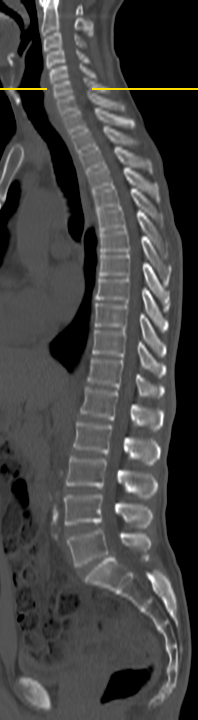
Sagittal CT along the spine; the yellow line, broken over the vertebra, marks the level of the next picture.
The line crosses the C6 vertebral body.
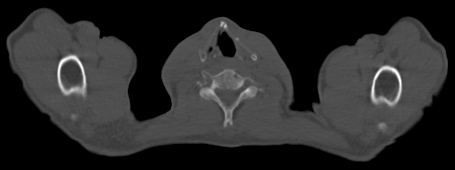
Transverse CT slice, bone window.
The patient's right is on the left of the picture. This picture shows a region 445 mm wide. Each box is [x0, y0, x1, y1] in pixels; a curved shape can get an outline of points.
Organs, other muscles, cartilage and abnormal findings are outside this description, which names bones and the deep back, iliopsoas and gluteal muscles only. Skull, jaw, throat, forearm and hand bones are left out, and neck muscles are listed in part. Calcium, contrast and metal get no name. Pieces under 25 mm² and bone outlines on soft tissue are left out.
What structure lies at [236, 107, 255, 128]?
Left paraspinal muscles (part).
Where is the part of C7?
At [239, 86, 260, 95].
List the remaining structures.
Left scapula: [377, 123, 387, 132]
C6: outline 227,69 254,81 245,78 238,88 216,86 212,90 225,106 231,106 239,96 252,95 238,102 231,113 231,125 224,126 224,110 212,98 202,97 199,94 202,87 196,82 204,81 206,83 201,86 209,87 213,81 202,77 202,72 217,75
Right humerus: [57, 53, 87, 101]
Right paraspinal muscles (part): [195, 106, 218, 126]
Left humerus: [370, 64, 402, 109]